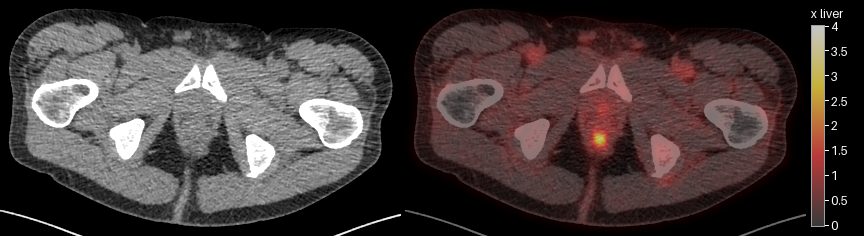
PET/CT with FDG, axial slice; left: CT; right: fused PET/CT.
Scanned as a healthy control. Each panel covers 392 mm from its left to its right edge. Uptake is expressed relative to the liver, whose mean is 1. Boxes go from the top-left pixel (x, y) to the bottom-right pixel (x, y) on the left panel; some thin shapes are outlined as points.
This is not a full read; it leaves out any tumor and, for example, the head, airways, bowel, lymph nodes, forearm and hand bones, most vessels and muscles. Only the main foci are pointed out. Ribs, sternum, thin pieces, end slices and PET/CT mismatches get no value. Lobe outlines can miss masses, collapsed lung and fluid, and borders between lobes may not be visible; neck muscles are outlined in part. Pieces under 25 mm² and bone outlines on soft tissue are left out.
The slice passes through the pelvis.
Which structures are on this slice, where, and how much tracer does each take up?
Left gluteus maximus (201, 151) to (357, 210): mean uptake 0.3 times the liver's. Right gluteus maximus outline (33, 125) (75, 134) (113, 161) (160, 173) (172, 182) (172, 192) (169, 197) (155, 203) (136, 200) (72, 167) (42, 157) (34, 152) (28, 140): mean uptake 0.3 times the liver's. Left iliopsoas (290, 73) to (320, 97): mean uptake 0.3 times the liver's. The right iliopsoas is at (77, 51) to (115, 77), mean uptake 0.3 times the liver's. Left ischium, (245, 134) to (273, 177), mean uptake 0.6 times the liver's. Left pubic bone, (202, 65) to (226, 101), mean uptake 0.7 times the liver's. Right ischium, (110, 119) to (144, 158), mean uptake 0.4 times the liver's. Right pubic body, (174, 65) to (200, 92), mean uptake 0.6 times the liver's. Left femur, (299, 98) to (362, 148), mean uptake 0.2 times the liver's. Right femur, (32, 78) to (98, 127), mean uptake 0.1 times the liver's.
There is increased uptake outside the named organs at (189, 133) to (199, 144) (peak uptake 3.4 times the liver's mean).